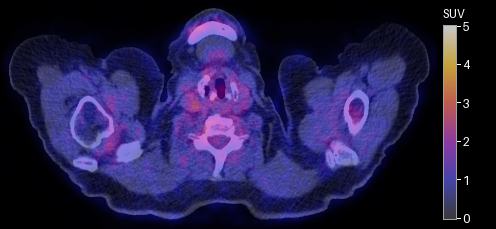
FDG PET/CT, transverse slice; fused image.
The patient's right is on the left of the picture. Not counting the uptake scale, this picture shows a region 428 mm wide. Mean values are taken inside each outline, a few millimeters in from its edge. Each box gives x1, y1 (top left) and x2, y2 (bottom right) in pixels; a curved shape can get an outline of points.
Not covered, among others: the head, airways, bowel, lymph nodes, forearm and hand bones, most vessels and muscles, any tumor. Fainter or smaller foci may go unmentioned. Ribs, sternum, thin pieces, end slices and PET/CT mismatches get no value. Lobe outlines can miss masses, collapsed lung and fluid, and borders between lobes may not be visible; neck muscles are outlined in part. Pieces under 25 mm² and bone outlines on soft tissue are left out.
Level of the lower cervical spine.
The left deep back muscles (part) are at x1=225 y1=151 x2=249 y2=176, SUVmean 1.2. Right deep back muscles (part) x1=180 y1=149 x2=210 y2=174: SUVmean 1.1. Left clavicle at x1=326 y1=152 x2=334 y2=166. Right clavicle x1=110 y1=142 x2=140 y2=161: SUVmean 1.0. Left humerus x1=344 y1=89 x2=368 y2=133: SUVmean 1.6. Right humerus x1=70 y1=95 x2=113 y2=148: SUVmean 1.0. Left scapula, x1=333 y1=141 x2=357 y2=164, SUVmean 1.2. The right scapula is at x1=74 y1=155 x2=96 y2=170. Cervical vertebrae (parts of two levels): x1=205 y1=115 x2=232 y2=125 and outline 208,127 217,132 229,131 233,127 232,134 236,137 247,135 238,148 225,154 219,176 214,176 216,157 209,150 194,145 188,137 188,134 205,135.